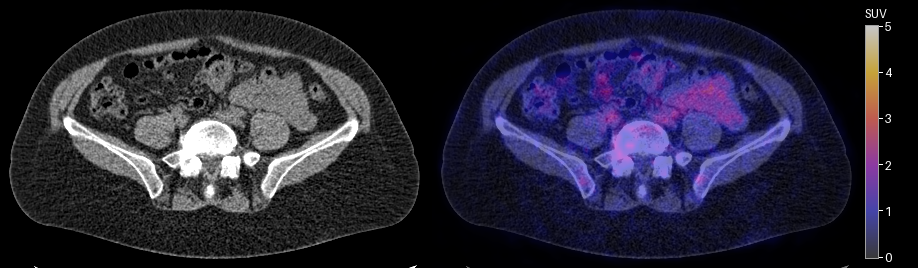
PET/CT with FDG, axial slice; CT on the left, PET fused with CT on the right.
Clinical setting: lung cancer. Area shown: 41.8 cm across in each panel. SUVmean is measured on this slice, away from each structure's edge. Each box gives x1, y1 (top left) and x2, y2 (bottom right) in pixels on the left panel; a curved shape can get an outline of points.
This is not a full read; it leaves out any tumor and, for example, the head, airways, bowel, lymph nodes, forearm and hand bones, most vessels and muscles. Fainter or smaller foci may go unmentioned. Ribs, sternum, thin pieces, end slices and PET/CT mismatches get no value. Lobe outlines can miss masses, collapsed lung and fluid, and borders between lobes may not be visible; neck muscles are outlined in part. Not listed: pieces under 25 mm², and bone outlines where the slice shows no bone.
Pelvis.
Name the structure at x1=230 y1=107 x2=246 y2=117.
Left iliac artery.
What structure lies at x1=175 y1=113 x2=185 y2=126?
Right iliac vein.
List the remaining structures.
Left iliacus muscle: x1=283 y1=149 x2=294 y2=154
Right iliacus muscle: x1=98 y1=133 x2=139 y2=151
Sacrum: x1=163 y1=141 x2=212 y2=169 and x1=243 y1=152 x2=259 y2=166 and x1=223 y1=156 x2=240 y2=169; mean SUV 1.3
Left gluteus medius: x1=283 y1=142 x2=346 y2=185; mean SUV 0.7
Right gluteus medius: outline 72,138 100,145 131,165 140,180 110,171 84,157 73,148; mean SUV 0.6
Left iliac vein: x1=215 y1=110 x2=242 y2=126
Right psoas muscle: x1=135 y1=113 x2=172 y2=144; mean SUV 0.9
Left paraspinal muscles: x1=218 y1=181 x2=260 y2=212; mean SUV 0.6
Right paraspinal muscles: x1=163 y1=178 x2=205 y2=209; mean SUV 0.5
Right iliac bone: outline 64,116 121,149 149,159 162,181 159,195 150,197 140,173 125,158 97,141 70,134 64,126; mean SUV 1.1
Left iliac bone: outline 349,118 357,119 357,131 353,137 307,155 283,175 271,197 263,194 261,182 273,159 308,149 336,132; mean SUV 1.0
Vertebra: x1=184 y1=121 x2=237 y2=152 and x1=221 y1=165 x2=234 y2=177 and x1=187 y1=170 x2=197 y2=175; mean SUV 1.4
Left psoas muscle: x1=250 y1=113 x2=286 y2=148; mean SUV 0.9
Left iliopsoas muscle: x1=309 y1=135 x2=317 y2=140
Right iliac artery: x1=172 y1=105 x2=182 y2=115